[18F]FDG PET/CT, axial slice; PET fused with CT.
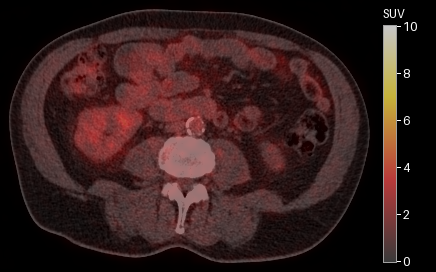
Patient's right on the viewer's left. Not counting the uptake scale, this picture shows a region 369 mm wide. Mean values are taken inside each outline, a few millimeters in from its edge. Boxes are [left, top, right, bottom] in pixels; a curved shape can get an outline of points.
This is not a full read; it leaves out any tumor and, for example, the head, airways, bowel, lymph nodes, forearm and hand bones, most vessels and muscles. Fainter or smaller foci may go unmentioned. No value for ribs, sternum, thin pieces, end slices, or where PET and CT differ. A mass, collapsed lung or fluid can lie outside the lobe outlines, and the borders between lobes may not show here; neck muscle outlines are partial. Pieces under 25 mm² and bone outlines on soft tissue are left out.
The slice passes through the abdomen.
Left kidney: [262, 143, 282, 168]. Right kidney [74, 106, 141, 160]: SUVmean 2.5. The aorta is at [185, 117, 204, 134], SUVmean 2.2. Inferior vena cava at [165, 121, 182, 131]. Left deep back muscles, [189, 198, 253, 242], SUVmean 0.8. The right deep back muscles are at [108, 195, 174, 239], SUVmean 0.8. The left psoas is at [214, 140, 247, 187], SUVmean 1.0. The right psoas is at [123, 138, 161, 179], SUVmean 1.1. Vertebrae (parts of two levels), [159, 137, 211, 177] and [162, 183, 176, 196] and [197, 185, 208, 199] and outline 172,186 185,198 194,189 201,195 198,202 188,205 182,223 184,230 181,233 175,230 179,222 179,203 169,199 168,194, SUVmean 1.5.